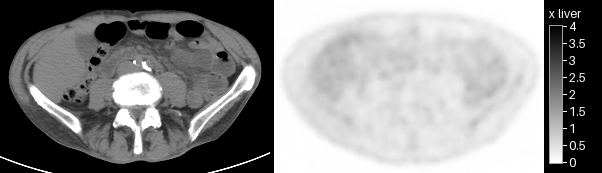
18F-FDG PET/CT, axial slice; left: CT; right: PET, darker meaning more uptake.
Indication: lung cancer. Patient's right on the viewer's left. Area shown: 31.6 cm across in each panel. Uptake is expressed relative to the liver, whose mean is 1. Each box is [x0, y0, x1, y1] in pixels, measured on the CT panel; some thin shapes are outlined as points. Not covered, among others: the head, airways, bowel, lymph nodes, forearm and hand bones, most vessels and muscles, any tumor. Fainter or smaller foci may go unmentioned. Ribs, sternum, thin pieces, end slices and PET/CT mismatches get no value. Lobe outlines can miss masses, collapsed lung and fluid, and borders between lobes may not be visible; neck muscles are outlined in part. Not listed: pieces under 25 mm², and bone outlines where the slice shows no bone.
Level of the iliac crests.
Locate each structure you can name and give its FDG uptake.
| Structure | Location | Uptake |
|---|---|---|
| gallbladder | [75, 34, 97, 59] | about 0.9 x liver |
| liver | [33, 23, 96, 97] | mean uptake on this slice 1.0 times the whole liver's mean |
| left common iliac artery | [142, 62, 151, 70] | - |
| right common iliac artery | [134, 57, 142, 65] | - |
| left paraspinal muscles | [145, 129, 185, 159] | about 0.4 x liver |
| right paraspinal muscles | [84, 125, 132, 160] | about 0.4 x liver |
| left gluteus medius | [209, 101, 235, 125] | - |
| left psoas muscle | [161, 73, 185, 105] | about 0.4 x liver |
| right psoas muscle | [89, 78, 111, 109] | about 0.4 x liver |
| left iliac bone | outline 248,66 254,72 251,86 210,117 192,139 189,132 192,121 223,97 | about 0.7 x liver |
| right iliac bone | outline 33,86 52,103 75,117 80,131 75,132 41,106 30,92 | about 0.8 x liver |
| vertebrae (parts of two levels) | [113, 73, 160, 103] and [146, 108, 160, 126] and [113, 109, 127, 126] and outline 127,115 133,120 138,129 141,150 137,153 134,151 135,132 128,125 121,123 121,120 and [142, 116, 155, 127] | - |